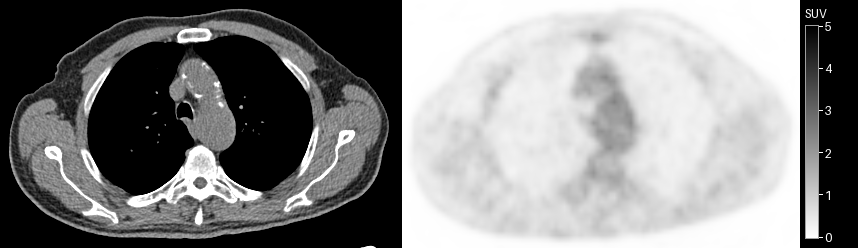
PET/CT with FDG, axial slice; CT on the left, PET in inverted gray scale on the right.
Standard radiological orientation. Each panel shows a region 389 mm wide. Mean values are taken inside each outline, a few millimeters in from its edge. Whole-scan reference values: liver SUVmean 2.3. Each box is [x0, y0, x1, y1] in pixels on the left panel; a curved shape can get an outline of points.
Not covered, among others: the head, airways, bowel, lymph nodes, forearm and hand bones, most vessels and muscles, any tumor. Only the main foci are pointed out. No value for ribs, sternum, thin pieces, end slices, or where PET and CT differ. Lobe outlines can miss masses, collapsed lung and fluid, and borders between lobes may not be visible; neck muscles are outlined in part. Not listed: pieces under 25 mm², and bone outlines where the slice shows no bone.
The slice passes through the chest.
Structures:
Left lower lobe: outline 223,166 251,178 276,183 270,188 248,188 231,179
Left upper lobe: [197, 36, 310, 182]; SUVmean 0.4, well below the liver
Right upper lobe: [88, 43, 192, 194]; SUVmean 0.4, well below the liver
Aorta: [183, 59, 235, 151]; SUVmean 1.8, below the liver
Left deep back muscles: [205, 198, 238, 219]; SUVmean 0.9
Right deep back muscles: [162, 198, 195, 220]; SUVmean 0.8
Left scapula: outline 343,130 351,130 354,135 338,148 336,162 330,170 307,189 305,195 310,202 286,210 287,201 333,163 338,137; SUVmean 0.9
Right scapula: outline 49,146 60,150 65,176 87,197 113,212 117,219 115,222 103,215 85,213 91,207 90,201 65,180 60,164 46,155 45,149; SUVmean 0.8
Sternum: [177, 28, 211, 42]
Vertebrae (parts of two levels): [167, 147, 236, 203] and [196, 206, 201, 223]; SUVmean 1.4
Right ribs: [85, 70, 109, 114] and [82, 150, 101, 182] and outline 181,169 181,179 166,197 140,206 128,203 134,196 153,192 163,186
Left ribs: [284, 59, 309, 89] and [297, 129, 316, 177] and outline 219,167 232,181 247,189 255,190 260,196 246,200 238,197 218,178